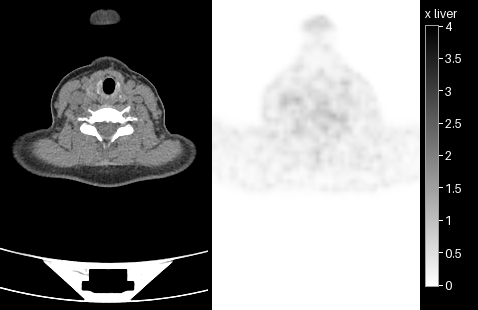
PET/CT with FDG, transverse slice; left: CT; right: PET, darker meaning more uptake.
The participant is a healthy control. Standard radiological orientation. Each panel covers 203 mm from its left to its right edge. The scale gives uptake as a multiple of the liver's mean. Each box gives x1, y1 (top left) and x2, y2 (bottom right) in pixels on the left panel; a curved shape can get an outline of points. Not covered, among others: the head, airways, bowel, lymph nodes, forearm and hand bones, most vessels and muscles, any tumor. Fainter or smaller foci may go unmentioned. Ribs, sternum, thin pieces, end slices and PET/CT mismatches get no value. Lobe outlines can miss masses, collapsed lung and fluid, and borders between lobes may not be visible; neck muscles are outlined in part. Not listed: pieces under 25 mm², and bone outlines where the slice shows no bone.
Level of the lower cervical spine.
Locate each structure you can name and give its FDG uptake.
Structures:
Left thyroid lobe: x1=122 y1=89 x2=128 y2=100
Right thyroid lobe: x1=87 y1=87 x2=94 y2=99
Left deep back muscles (part): x1=112 y1=140 x2=135 y2=162; mean uptake 0.3 times the liver's
Right deep back muscles (part): x1=73 y1=138 x2=97 y2=160; mean uptake 0.3 times the liver's
Cervical vertebrae (parts of two levels): x1=80 y1=107 x2=135 y2=122 and x1=81 y1=123 x2=95 y2=129 and x1=118 y1=126 x2=132 y2=132 and x1=81 y1=129 x2=100 y2=139 and x1=113 y1=132 x2=126 y2=139